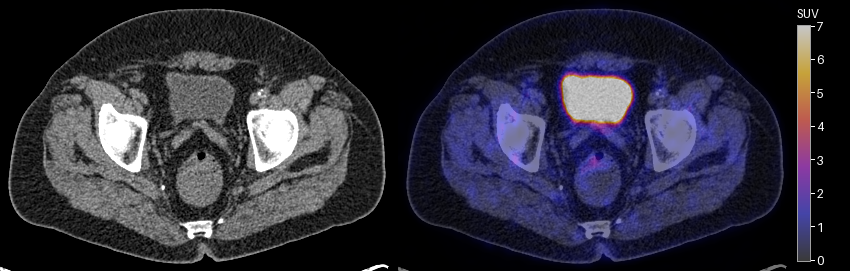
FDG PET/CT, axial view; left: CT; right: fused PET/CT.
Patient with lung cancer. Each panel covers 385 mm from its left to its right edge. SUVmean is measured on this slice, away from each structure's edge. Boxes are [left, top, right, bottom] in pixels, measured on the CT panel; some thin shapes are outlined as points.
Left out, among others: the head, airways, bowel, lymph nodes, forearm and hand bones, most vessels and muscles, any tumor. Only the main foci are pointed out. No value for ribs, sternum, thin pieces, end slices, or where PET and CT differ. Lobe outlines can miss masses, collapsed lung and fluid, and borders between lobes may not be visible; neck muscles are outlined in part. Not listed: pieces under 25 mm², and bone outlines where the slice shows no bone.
The slice passes through the pelvis.
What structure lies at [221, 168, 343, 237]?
Left gluteus maximus, SUVmean about 0.7.
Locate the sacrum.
At [181, 219, 224, 238].
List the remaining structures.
Left femur: [268, 119, 289, 142]
Urinary bladder: [167, 74, 233, 122]; peak over SUV 7, where the scale ends
Right gluteus maximus: [52, 170, 175, 243]; SUVmean about 0.7
Right external iliac or femoral artery: [130, 88, 139, 96]
Left ilium and acetabulum: [247, 108, 297, 170]; SUVmean about 0.7
Right ilium and acetabulum: [98, 104, 146, 172]; SUVmean about 0.8
Left gluteus minimus: outline 317,113 323,113 320,138 305,156 297,163 292,163 293,156 306,140 313,117; SUVmean about 1.0
Left external iliac or femoral vein: [249, 93, 259, 104]
Right external iliac or femoral vein: [138, 93, 148, 104]
Right gluteus medius: [46, 116, 85, 173]; SUVmean about 1.0
Right gluteus minimus: [76, 113, 111, 163]; SUVmean about 1.0
Left iliopsoas: [264, 81, 314, 109]; SUVmean about 0.8
Right iliopsoas: [87, 82, 137, 113]; SUVmean about 0.8
Left external iliac or femoral artery: [258, 88, 269, 96]
Left gluteus medius: [303, 125, 342, 173]; SUVmean about 0.8